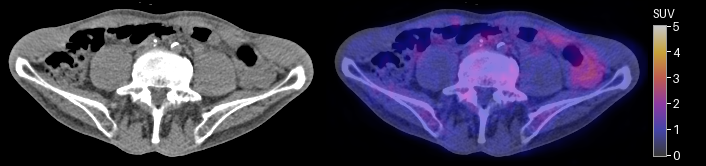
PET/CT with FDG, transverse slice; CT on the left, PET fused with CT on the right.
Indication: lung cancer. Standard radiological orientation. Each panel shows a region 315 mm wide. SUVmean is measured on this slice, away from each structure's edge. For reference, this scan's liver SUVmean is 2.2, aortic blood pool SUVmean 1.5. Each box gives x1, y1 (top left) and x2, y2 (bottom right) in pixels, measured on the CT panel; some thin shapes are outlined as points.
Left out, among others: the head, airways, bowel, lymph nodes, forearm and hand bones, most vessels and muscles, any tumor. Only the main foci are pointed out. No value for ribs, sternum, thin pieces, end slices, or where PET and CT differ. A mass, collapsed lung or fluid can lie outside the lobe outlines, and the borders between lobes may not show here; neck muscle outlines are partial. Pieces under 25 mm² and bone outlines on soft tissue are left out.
Level of the iliac crests.
| Structure | Location | Uptake |
|---|---|---|
| left common iliac artery | x1=170 y1=43 x2=180 y2=51 | - |
| right iliac artery | x1=143 y1=40 x2=156 y2=47 | - |
| left deep back muscles | x1=163 y1=115 x2=191 y2=153 | SUVmean about 0.7 |
| right deep back muscles | x1=118 y1=109 x2=151 y2=150 | SUVmean about 0.8 |
| left gluteus medius | outline 281,92 283,96 276,104 253,119 218,130 218,126 230,115 | SUVmean about 0.7 |
| right gluteus medius | outline 46,91 59,95 82,109 91,122 86,124 58,107 50,101 | SUVmean about 0.9 |
| left psoas | x1=193 y1=52 x2=232 y2=93 | SUVmean about 0.9 |
| left iliacus | x1=223 y1=89 x2=256 y2=101 | - |
| right psoas | x1=90 y1=48 x2=131 y2=87 | SUVmean about 0.9 |
| right iliacus | x1=53 y1=82 x2=96 y2=96 | - |
| left ilium | outline 300,65 305,72 305,82 299,88 287,88 233,110 203,141 195,142 193,132 203,121 204,112 223,103 263,94 282,83 290,71 | SUVmean about 1.2 |
| right ilium | outline 18,57 25,58 32,70 50,85 103,103 109,118 116,123 111,138 98,128 82,107 18,74 15,70 | SUVmean about 1.2 |
| vertebra | x1=117 y1=51 x2=200 y2=104 and x1=152 y1=108 x2=162 y2=142 | SUVmean about 1.5 |